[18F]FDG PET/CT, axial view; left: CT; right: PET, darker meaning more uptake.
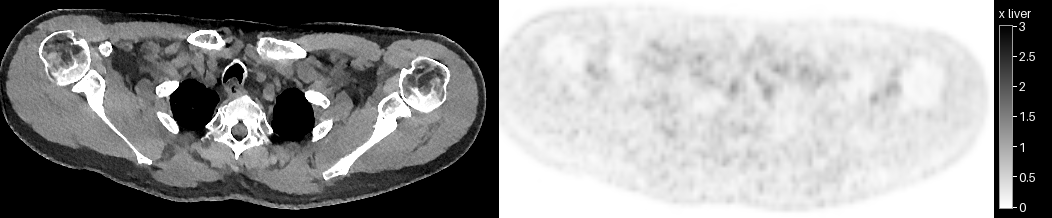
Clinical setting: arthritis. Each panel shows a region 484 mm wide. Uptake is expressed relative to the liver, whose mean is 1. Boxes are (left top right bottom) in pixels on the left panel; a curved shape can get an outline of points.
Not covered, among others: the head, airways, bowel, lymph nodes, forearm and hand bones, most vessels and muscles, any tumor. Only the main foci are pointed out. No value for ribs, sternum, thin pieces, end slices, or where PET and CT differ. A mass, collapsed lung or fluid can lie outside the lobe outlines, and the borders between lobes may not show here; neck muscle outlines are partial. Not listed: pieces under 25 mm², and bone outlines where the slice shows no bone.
Lower neck and top of the chest.
[{"structure": "left upper lobe", "location": "(272 88 317 142)", "uptake": "mean uptake 0.2 times the liver's"}, {"structure": "right upper lobe", "location": "(169 79 218 130)", "uptake": "mean uptake 0.3 times the liver's"}, {"structure": "left deep back muscles", "location": "(243 148 274 174)", "uptake": "mean uptake 0.4 times the liver's"}, {"structure": "right deep back muscles", "location": "(195 141 233 171)", "uptake": "mean uptake 0.5 times the liver's"}, {"structure": "left clavicle", "location": "(258 37 304 59)", "uptake": "mean uptake 0.5 times the liver's"}, {"structure": "right clavicle", "location": "(189 30 228 49)", "uptake": "mean uptake 0.3 times the liver's"}, {"structure": "left humerus", "location": "(399 57 449 112)", "uptake": "mean uptake 0.1 times the liver's"}, {"structure": "right humerus", "location": "(40 30 89 84)", "uptake": "mean uptake 0.1 times the liver's"}, {"structure": "left scapula", "location": "outline 394,91 400,93 412,113 399,118 397,127 359,156 344,175 325,178 325,172 357,151 375,133 379,105", "uptake": "mean uptake 0.4 times the liver's"}, {"structure": "right scapula", "location": "outline 89,68 103,80 102,107 106,119 141,156 149,160 146,164 141,164 132,148 96,115 83,93 73,92 73,83 and (101 43 109 53)", "uptake": "mean uptake 0.4 times the liver's"}, {"structure": "vertebrae (parts of two levels)", "location": "(222 97 260 116) and (206 116 264 161)", "uptake": "mean uptake 0.4 times the liver's"}, {"structure": "right ribs", "location": "(155 80 179 96) and (208 110 222 128) and (155 111 177 133)"}, {"structure": "left ribs", "location": "(305 90 329 107) and (260 115 271 131) and (312 118 333 139)"}]